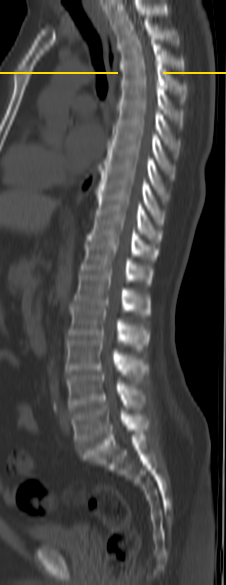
Sagittal CT along the spine; the yellow line, broken over the vertebra, marks the level of the next picture.
The line runs through the body of T4.
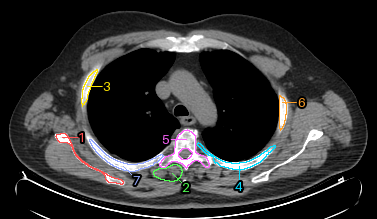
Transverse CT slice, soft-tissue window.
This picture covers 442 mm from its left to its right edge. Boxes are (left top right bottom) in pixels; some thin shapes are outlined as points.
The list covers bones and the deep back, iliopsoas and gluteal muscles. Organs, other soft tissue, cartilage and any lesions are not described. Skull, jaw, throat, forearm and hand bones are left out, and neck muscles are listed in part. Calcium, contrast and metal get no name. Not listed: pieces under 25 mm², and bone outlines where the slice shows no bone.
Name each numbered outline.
1: right scapula
2: right deep back muscles
3: right 3rd rib
4: left 4th rib
5: T4 vertebra
6: left 3rd rib
7: right 4th rib
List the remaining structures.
Sternum: (169 36 198 52)
Left scapula: outline 311,130 316,130 317,131 319,131 321,133 321,135 316,139 311,139 309,140 306,143 302,151 295,157 294,157 289,161 285,163 283,163 275,167 269,173 269,175 267,179 265,179 264,180 259,180 258,181 253,181 252,180 252,178 254,176 256,176 263,172 268,171 272,169 274,167 285,162 289,158 295,155 298,152 299,152 303,147 303,145 307,138 307,136 309,132
Left deep back muscles: (190 164 217 181)